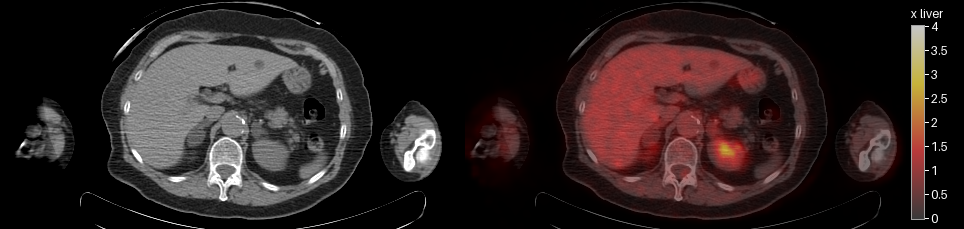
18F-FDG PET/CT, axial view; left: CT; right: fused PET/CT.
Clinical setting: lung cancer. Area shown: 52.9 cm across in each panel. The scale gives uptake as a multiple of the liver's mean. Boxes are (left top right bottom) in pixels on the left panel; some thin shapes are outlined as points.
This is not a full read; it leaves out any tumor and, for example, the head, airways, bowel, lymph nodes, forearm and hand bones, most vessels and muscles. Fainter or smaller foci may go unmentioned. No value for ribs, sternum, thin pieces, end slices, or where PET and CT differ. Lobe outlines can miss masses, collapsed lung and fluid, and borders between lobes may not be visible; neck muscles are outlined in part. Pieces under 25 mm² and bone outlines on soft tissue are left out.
Abdominal level.
The left adrenal gland is at (252 123 264 137). Right adrenal gland at (192 121 210 136). Left kidney (252 138 287 171): mean uptake 1.6 times the liver's. The liver is at (128 44 297 168), mean uptake on this slice 1.0 times the whole liver's mean. Pancreas, (266 108 292 127) and (289 131 299 143), mean uptake 0.6 times the liver's. The spleen is at (300 155 325 177). Stomach, (283 65 310 93), mean uptake 0.8 times the liver's. Aorta (221 113 246 136): mean uptake 0.8 times the liver's. Inferior vena cava: (205 105 223 121). Portal and splenic vein: (210 92 224 102). Left deep back muscles (229 182 280 204): mean uptake 0.5 times the liver's. Right deep back muscles, (166 179 217 198), mean uptake 0.5 times the liver's. Left humerus (404 130 435 169): mean uptake 0.2 times the liver's. Vertebrae (parts of two levels) at (207 137 241 186) and (212 178 237 200). The right ribs are at (135 71 140 80) and (124 101 128 113) and (131 147 141 162) and (168 177 184 181). Left ribs: (337 90 342 99) and (341 123 345 137) and (305 171 324 185) and (259 182 278 190).
On PET there is increased uptake at (265 144 278 155), in or next to the left kidney (peak uptake 2.6 times the liver's mean).